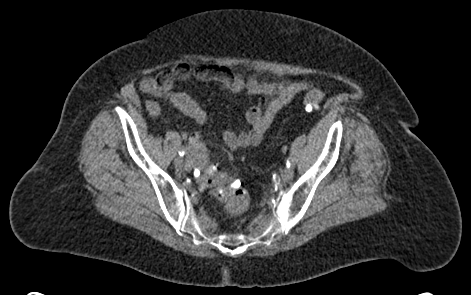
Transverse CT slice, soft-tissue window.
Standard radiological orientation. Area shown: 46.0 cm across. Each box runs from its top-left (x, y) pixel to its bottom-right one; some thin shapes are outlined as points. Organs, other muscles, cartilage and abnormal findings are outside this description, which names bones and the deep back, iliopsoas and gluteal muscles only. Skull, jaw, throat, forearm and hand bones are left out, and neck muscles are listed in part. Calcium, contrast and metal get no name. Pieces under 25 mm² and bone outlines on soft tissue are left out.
Pelvis.
Anatomy:
Left ilium: outline (336, 121) (342, 124) (337, 159) (318, 181) (300, 219) (286, 233) (278, 214) (282, 195) (318, 159) (326, 145) (330, 127)
Right ilium: outline (116, 107) (129, 115) (144, 151) (181, 190) (185, 211) (180, 228) (176, 229) (167, 219) (152, 180) (130, 154)
Sacrum: outline (186, 195) (204, 237) (243, 235) (257, 238) (278, 220) (275, 215) (278, 215) (283, 231) (276, 233) (268, 245) (252, 243) (234, 254) (219, 250) (206, 240) (195, 243) (193, 235) (182, 229) (187, 211)
Left gluteus maximus: outline (359, 197) (375, 197) (382, 203) (382, 208) (368, 216) (329, 226) (298, 245) (289, 248) (276, 246) (315, 215)
Right gluteus maximus: outline (98, 194) (114, 195) (141, 207) (185, 235) (194, 244) (194, 251) (178, 250) (143, 229) (101, 213) (93, 202)
Left gluteus medius: (313, 127) to (383, 208)
Right gluteus medius: (84, 120) to (158, 208)
Left gluteus minimus: outline (349, 124) (360, 129) (352, 143) (349, 162) (337, 176) (323, 182) (338, 160) (344, 127)
Right gluteus minimus: outline (109, 117) (118, 121) (124, 145) (144, 176) (130, 168) (118, 150) (110, 145) (107, 133)
Left iliopsoas: (290, 109) to (337, 171)
Right iliopsoas: (132, 110) to (180, 166)